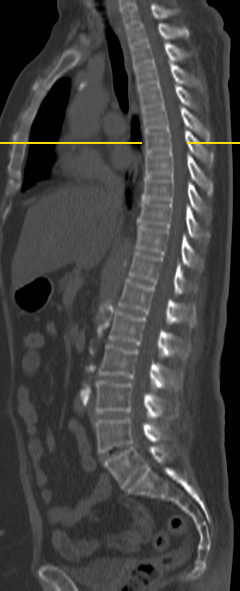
The yellow line on this side view shows where the following axial slice lies.
The line crosses the T7 vertebral body.
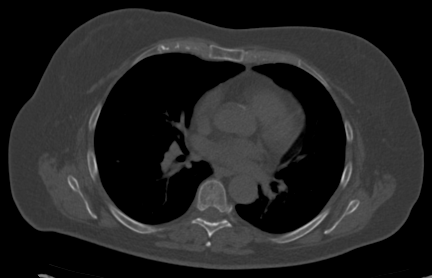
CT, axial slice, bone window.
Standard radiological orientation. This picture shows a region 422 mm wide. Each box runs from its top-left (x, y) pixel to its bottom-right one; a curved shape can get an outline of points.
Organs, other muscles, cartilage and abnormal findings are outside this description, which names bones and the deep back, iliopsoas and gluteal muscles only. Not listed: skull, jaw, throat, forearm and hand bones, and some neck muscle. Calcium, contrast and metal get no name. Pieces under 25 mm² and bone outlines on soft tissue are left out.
T7 vertebra at (198, 180) to (226, 211) and (192, 218) to (231, 234). Left 4th rib: (298, 60) to (329, 88). Left 5th rib at (345, 121) to (352, 142). The left 6th rib is at (341, 163) to (351, 188). Left 7th rib at outline (325, 211) (328, 213) (314, 228) (295, 239) (287, 242) (275, 242) (268, 239) (297, 231). Left 8th rib: (227, 210) to (233, 219). The right 4th rib is at (131, 44) to (167, 65). The right 5th rib is at (88, 104) to (100, 130). Right 6th rib: (87, 151) to (97, 180). Right 7th rib at outline (110, 206) (131, 220) (161, 230) (149, 233) (131, 230) (113, 214). Sternum: (207, 44) to (245, 61). Left scapula at (325, 200) to (358, 233). Right scapula: (67, 176) to (95, 217). Left deep back muscles: (215, 231) to (249, 248). Right deep back muscles: (172, 226) to (204, 245).